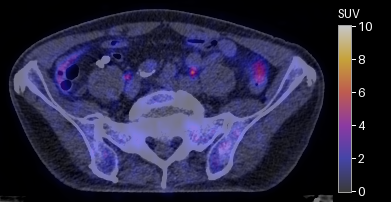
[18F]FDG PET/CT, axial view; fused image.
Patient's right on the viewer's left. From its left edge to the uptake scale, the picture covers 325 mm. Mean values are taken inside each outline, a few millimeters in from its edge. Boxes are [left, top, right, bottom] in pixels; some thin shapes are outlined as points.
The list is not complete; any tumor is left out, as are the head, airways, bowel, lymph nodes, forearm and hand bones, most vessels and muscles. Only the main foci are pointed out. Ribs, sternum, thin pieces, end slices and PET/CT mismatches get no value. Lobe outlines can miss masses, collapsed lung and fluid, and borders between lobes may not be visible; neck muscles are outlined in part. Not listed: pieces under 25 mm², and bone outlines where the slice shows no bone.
The slice passes through the pelvis.
Anatomy and uptake:
- Left common iliac artery: [163, 63, 176, 77]
- Right common iliac artery: [136, 60, 156, 76]; SUVmean 1.4
- Left iliac vein: [156, 75, 201, 94]; SUVmean 1.0
- Right iliac vein: [125, 77, 139, 97]
- Left deep back muscles: [171, 159, 201, 184]; SUVmean 0.9
- Right deep back muscles: [122, 160, 158, 184]; SUVmean 0.9
- Left gluteus maximus: [234, 157, 261, 174]
- Left gluteus medius: outline 300,86 306,86 309,91 306,102 279,126 261,154 240,158 240,146 254,126 283,105; SUVmean 0.8
- Right gluteus medius: outline 26,92 32,92 81,137 87,148 86,158 76,158 62,144 50,123 28,102; SUVmean 0.7
- Left psoas: [200, 65, 233, 94]; SUVmean 0.8
- Left iliacus: outline 280,71 283,74 278,87 266,105 247,113 236,113 228,108 231,102 239,98 263,97; SUVmean 0.9
- Right psoas: [90, 68, 124, 99]; SUVmean 0.8
- Right iliacus: outline 51,85 59,96 68,102 92,102 95,103 96,110 82,114 68,110 57,101; SUVmean 1.2
- Left ilium: outline 294,55 315,71 315,81 308,84 304,77 272,110 250,125 233,151 229,170 218,178 208,178 207,155 227,128 228,114 243,118 263,109 279,88; SUVmean 1.8
- Right ilium: outline 30,60 36,60 45,85 63,109 79,118 99,114 96,125 102,142 115,152 118,160 115,182 94,173 87,143 72,122 27,85 17,90 14,75; SUVmean 1.5
- Sacrum: [97, 112, 229, 181]; SUVmean 1.5
- Vertebra: [130, 91, 202, 117]; SUVmean 1.5